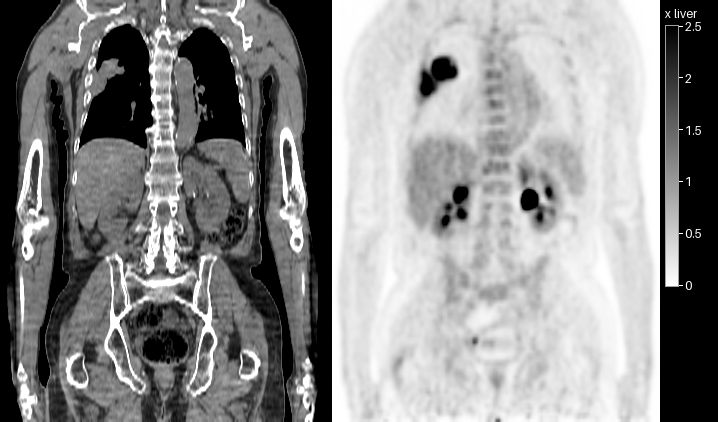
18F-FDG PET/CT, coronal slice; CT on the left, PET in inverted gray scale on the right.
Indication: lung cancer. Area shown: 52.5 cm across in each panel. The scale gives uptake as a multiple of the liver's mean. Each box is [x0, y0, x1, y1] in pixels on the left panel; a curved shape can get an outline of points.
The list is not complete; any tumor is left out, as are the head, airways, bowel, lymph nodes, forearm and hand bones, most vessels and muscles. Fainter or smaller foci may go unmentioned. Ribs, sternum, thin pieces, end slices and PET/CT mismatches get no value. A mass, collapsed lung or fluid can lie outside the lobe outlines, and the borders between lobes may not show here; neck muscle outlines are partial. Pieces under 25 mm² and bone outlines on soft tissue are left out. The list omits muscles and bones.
The plane lies in the back part of the trunk.
The left kidney is at [186, 159, 230, 230], mean uptake 1.4 times the liver's. The right kidney is at [97, 181, 140, 237], mean uptake 1.9 times the liver's. The liver is at [76, 138, 143, 227], here 1.0 times the whole liver's mean. Left lower lobe, [193, 66, 244, 143], mean uptake 0.4 times the liver's. Right lower lobe [80, 59, 152, 146]: mean uptake 0.4 times the liver's. Left upper lobe [179, 28, 235, 80]: mean uptake 0.3 times the liver's. The right upper lobe is at [97, 25, 148, 71], mean uptake 0.3 times the liver's. Spleen [198, 141, 249, 202]: mean uptake 0.8 times the liver's. The aorta is at [176, 56, 198, 146], mean uptake 0.7 times the liver's.
On PET there is increased uptake at [189, 191, 207, 208], [204, 213, 210, 221] and [214, 188, 219, 196], in or next to the left kidney (brightest of these: peak above 2.5 times the liver's mean, the top of the scale). On PET there is increased uptake at [109, 216, 117, 227], [121, 188, 135, 202] and [124, 206, 134, 218], in or next to the right kidney (brightest of these: peak above 2.5 times the liver's mean, the top of the scale).
An area of increased uptake lies in the right lung field, in or next to the right lower lobe, covering [86, 56, 125, 99]; peak above 2.5 times the liver's mean, the top of the scale.